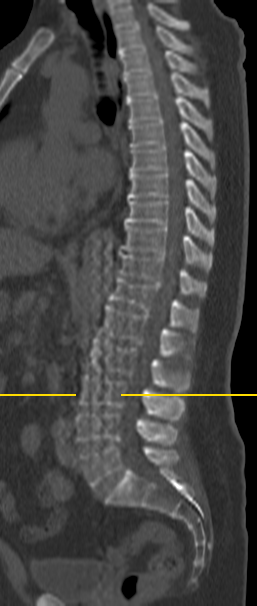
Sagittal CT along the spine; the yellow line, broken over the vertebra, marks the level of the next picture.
The line crosses the L3 vertebral body.
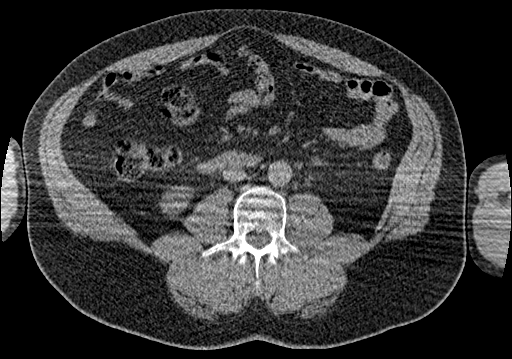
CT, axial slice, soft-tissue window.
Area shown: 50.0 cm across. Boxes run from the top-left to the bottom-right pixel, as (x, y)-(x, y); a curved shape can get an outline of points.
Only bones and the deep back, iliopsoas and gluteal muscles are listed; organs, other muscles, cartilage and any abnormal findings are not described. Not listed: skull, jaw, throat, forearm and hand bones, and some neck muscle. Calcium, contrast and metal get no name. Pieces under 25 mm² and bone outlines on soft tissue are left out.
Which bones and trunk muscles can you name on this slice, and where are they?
[{"structure": "L3 vertebra", "location": "outline (255, 187) (265, 187) (282, 197) (285, 204) (283, 236) (294, 250) (276, 256) (270, 250) (263, 253) (257, 262) (257, 272) (255, 256) (248, 250) (236, 256) (228, 249) (203, 255) (204, 251) (234, 235) (237, 199)"}, {"structure": "left deep back muscles", "location": "(263, 254)-(340, 312)"}, {"structure": "right deep back muscles", "location": "(171, 254)-(251, 313)"}, {"structure": "left psoas", "location": "(291, 194)-(330, 243)"}, {"structure": "right psoas", "location": "(186, 190)-(230, 241)"}]